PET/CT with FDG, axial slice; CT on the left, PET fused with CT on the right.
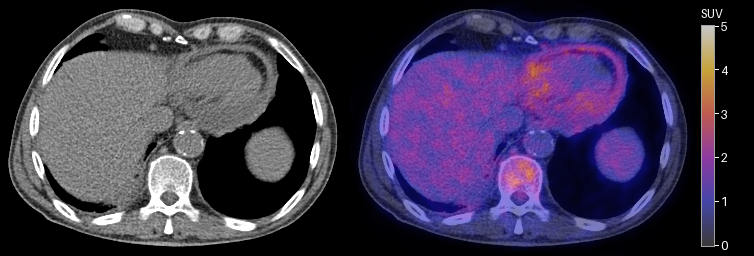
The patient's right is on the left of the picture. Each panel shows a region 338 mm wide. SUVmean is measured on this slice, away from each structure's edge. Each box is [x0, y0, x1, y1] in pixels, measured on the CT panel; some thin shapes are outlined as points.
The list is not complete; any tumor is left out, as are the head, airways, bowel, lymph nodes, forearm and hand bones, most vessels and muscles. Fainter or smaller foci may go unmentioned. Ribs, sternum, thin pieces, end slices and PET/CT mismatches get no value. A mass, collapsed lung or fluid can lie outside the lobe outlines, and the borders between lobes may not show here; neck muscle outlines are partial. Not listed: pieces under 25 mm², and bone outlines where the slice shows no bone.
Lower chest and upper abdomen.
Structures:
- Liver: [40, 51, 168, 200]; SUVmean 1.6
- Left lower lobe: [198, 88, 314, 218]; SUVmean 0.4
- Right lower lobe: outline 46,170 54,181 70,196 76,197 79,203 91,204 99,209 106,208 97,211 95,208 82,209 66,203 50,184 and [147, 144, 154, 152]
- Right middle lobe: [63, 34, 105, 59]
- Left upper lobe: [277, 56, 305, 93]
- Spleen: [251, 131, 290, 175]; SUVmean 1.6
- Myocardium: [221, 64, 263, 119]
- Right ventricle: [184, 53, 246, 90]; SUVmean 1.5
- Aorta: [174, 130, 205, 156]; SUVmean 1.1
- Inferior vena cava: [146, 105, 173, 132]; SUVmean 1.3
- Left deep back muscles: [174, 216, 222, 236]; SUVmean 0.7
- Right deep back muscles: [121, 214, 163, 235]; SUVmean 0.7
- Sternum: [178, 38, 185, 43]
- Vertebrae (parts of two levels): [140, 156, 199, 221] and [164, 217, 171, 233]; SUVmean 2.1
- Right ribs: [43, 50, 63, 86] and [30, 108, 37, 136] and [32, 151, 43, 178] and [55, 201, 79, 221] and [93, 211, 123, 224]
- Left ribs: [274, 42, 302, 72] and [312, 93, 322, 126] and [309, 144, 317, 169] and [272, 191, 302, 220] and [224, 217, 253, 229]